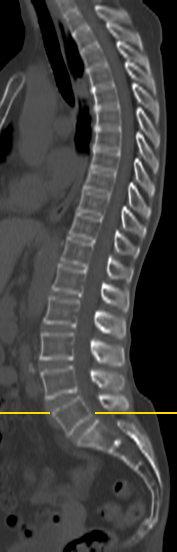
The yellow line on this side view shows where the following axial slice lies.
The slice is at L5.
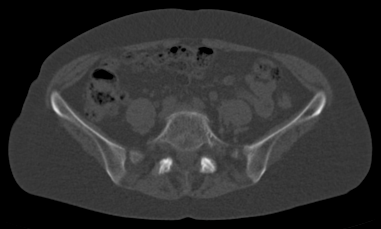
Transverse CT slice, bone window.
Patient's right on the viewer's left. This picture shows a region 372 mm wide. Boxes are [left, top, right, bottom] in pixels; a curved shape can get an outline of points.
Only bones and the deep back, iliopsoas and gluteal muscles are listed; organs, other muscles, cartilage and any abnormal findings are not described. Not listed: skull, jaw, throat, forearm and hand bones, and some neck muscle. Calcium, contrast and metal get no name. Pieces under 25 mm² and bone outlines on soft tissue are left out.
[{"structure": "L5 vertebra", "location": "[150, 111, 225, 150] and [201, 164, 211, 172] and [163, 164, 169, 172]"}, {"structure": "left ilium", "location": "outline 320,89 326,94 322,111 287,131 272,144 265,171 253,183 246,173 246,146 262,140 296,117"}, {"structure": "right ilium", "location": "outline 53,89 84,123 125,149 125,174 119,185 107,173 103,155 95,141 53,110 50,105"}, {"structure": "sacrum", "location": "[130, 151, 143, 163] and [232, 149, 237, 157]"}, {"structure": "left deep back muscles", "location": "[193, 172, 242, 197]"}, {"structure": "right deep back muscles", "location": "[129, 169, 180, 197]"}, {"structure": "left gluteus medius", "location": "outline 309,120 316,120 314,128 282,157 272,160 273,147 278,140"}, {"structure": "right gluteus medius", "location": "outline 59,120 68,121 94,141 100,154 100,162 93,159 59,126"}, {"structure": "left psoas", "location": "[220, 100, 249, 126]"}, {"structure": "right psoas", "location": "[126, 100, 155, 130]"}]